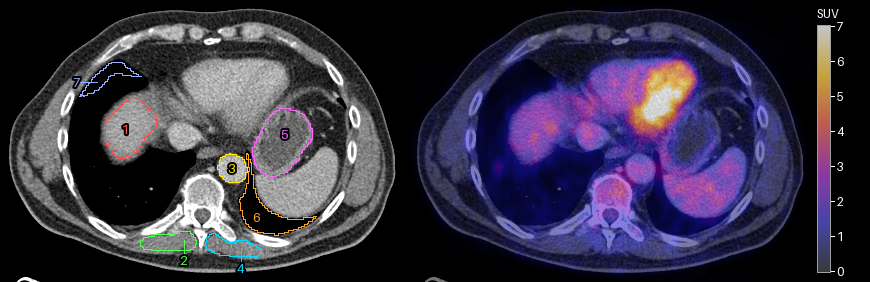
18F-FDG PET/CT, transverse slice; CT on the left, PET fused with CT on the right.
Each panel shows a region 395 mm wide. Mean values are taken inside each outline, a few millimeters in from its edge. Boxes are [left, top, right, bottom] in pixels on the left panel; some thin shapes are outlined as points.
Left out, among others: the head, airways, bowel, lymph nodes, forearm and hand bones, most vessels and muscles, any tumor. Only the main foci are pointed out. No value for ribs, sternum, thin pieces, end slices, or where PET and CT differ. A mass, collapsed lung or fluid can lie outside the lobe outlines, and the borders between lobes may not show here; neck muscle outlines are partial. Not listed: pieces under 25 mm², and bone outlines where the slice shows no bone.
Level of the lung bases and upper abdomen.
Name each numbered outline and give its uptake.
1: liver, mean SUV 2.7
2: right paraspinal muscles, mean SUV 1.1
3: aorta, mean SUV 2.3
4: left paraspinal muscles, mean SUV 1.0
5: stomach with its contents, mean SUV 1.1
6: lower lobe of the left lung, mean SUV 0.9
7: middle lobe of the right lung
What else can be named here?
Lower lobe of the right lung: [69, 74, 195, 226]; mean SUV 0.8
Spleen: [256, 147, 336, 216]; mean SUV 2.5
Heart muscle: [225, 60, 290, 129]; mean SUV 6.7
Right atrium: [169, 94, 196, 118]
Left ventricle: [256, 68, 284, 99]; mean SUV 5.5
Right ventricle: [185, 56, 265, 112]; mean SUV 2.5
IVC: [168, 122, 201, 149]; mean SUV 2.5
Sternum: [206, 39, 214, 43]
Vertebrae (parts of two levels): [169, 174, 235, 239] and [194, 230, 205, 246]; mean SUV 2.7
Right ribs: [99, 43, 119, 61] and [62, 93, 73, 116] and [59, 130, 67, 150] and [63, 167, 74, 195] and outline 179,206 182,208 182,214 171,224 159,232 141,234 143,229 167,217 and [89, 217, 125, 238]
Left ribs: [326, 62, 342, 86] and [349, 107, 359, 127] and [348, 142, 355, 162] and [319, 193, 342, 223] and [252, 233, 287, 246]